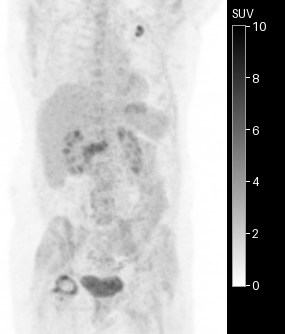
FDG PET of the trunk, maximum intensity projection, seen from 25° right of the front (right anterior oblique), shoulders to thighs, in inverted gray scale.
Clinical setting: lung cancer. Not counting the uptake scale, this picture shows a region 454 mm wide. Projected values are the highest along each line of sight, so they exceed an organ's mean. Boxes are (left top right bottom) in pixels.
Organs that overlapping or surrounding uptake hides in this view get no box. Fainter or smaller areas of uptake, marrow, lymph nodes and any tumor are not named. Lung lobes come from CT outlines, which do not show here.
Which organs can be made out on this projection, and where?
From top to bottom:
Liver: (36 81 146 190); around SUV 2.2 as projected
Spleen: (118 102 171 145); around SUV 2.1 as projected
Left kidney: (112 119 148 180); SUV up to 5.1 here
Right kidney: (56 120 93 178); SUV up to 5.8 here
Bladder: (80 270 125 300); SUV up to 6.5 here
A focus of increased uptake lies in the left lung field, in or next to the upper lobe of the left lung, at (135 24 144 36); SUV up to 6.2 here. Focal uptake over the right femur, at (68 284 78 295): SUV up to 5.5 here. There is a focus of increased uptake over the right femur (SUV up to 5.3 here), at (52 285 61 292).
There is also increased uptake at (83 143 96 163) on this projection (SUV up to 6.0 here).